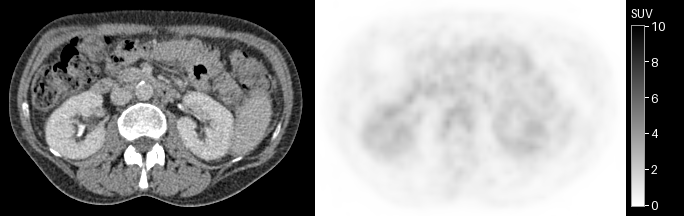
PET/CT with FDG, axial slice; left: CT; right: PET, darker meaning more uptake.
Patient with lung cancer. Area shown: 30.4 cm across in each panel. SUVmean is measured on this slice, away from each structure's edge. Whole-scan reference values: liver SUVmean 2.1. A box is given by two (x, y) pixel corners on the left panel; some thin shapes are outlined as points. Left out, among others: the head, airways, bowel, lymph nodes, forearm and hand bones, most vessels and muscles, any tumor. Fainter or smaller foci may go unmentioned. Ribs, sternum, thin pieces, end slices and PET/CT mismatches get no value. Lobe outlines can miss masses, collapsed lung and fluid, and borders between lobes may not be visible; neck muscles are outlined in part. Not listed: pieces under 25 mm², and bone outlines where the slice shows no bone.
Abdominal level.
Structures:
Left kidney: (178, 91)-(232, 159); SUVmean 2.0, similar to the liver
Right kidney: (45, 91)-(105, 158); SUVmean 2.0, similar to the liver
Spleen: (232, 97)-(271, 153)
Aorta: (135, 80)-(152, 99); SUVmean 1.9, similar to the liver
Inferior vena cava: (110, 88)-(131, 104); SUVmean 1.8, similar to the liver
Left deep back muscles: (152, 157)-(206, 193); SUVmean 0.6
Right deep back muscles: (79, 163)-(138, 193); SUVmean 0.5
Left psoas: (169, 114)-(183, 147)
Right psoas: (104, 119)-(117, 150); SUVmean 0.6
Vertebrae (parts of two levels): (118, 103)-(165, 139) and (153, 143)-(163, 164) and (124, 145)-(132, 164) and (147, 151)-(157, 167) and (130, 153)-(140, 164) and (139, 171)-(146, 187); SUVmean 2.1
Right ribs: (22, 103)-(28, 112) and (50, 148)-(58, 155)
Left rib: (273, 123)-(280, 136)